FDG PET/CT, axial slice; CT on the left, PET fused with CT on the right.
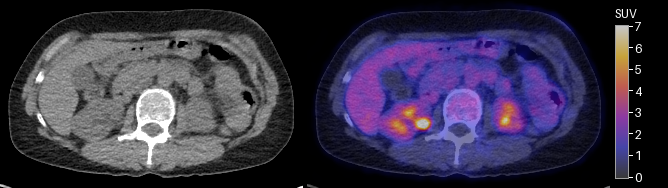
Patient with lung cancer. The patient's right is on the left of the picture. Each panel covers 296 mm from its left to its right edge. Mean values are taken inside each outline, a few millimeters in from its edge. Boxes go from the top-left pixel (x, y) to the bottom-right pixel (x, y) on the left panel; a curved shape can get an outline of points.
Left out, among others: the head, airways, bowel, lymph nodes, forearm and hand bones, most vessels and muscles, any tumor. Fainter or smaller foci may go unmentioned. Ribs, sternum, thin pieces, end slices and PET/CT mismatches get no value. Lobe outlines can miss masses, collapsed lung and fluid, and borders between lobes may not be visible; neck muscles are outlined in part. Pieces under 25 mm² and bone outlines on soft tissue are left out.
Abdomen.
On this slice:
Gallbladder: (72, 65) to (94, 88); SUVmean about 0.7
Left kidney: (189, 100) to (215, 130); SUVmean about 4.3
Right kidney: (73, 102) to (112, 138); SUVmean about 3.6
Liver: outline (90, 42) (131, 45) (78, 65) (71, 72) (77, 104) (72, 112) (71, 128) (66, 135) (61, 135) (42, 115) (39, 91) (45, 75) (56, 62); SUVmean about 2.6
Pancreas: (122, 62) to (148, 74)
Stomach: (137, 32) to (200, 58) and (99, 52) to (125, 68); SUVmean about 1.9
Aorta: (158, 72) to (172, 85)
Inferior vena cava: (132, 79) to (146, 90)
Left deep back muscles: (154, 142) to (218, 168); SUVmean about 0.8
Right deep back muscles: (87, 143) to (146, 167); SUVmean about 0.8
Left psoas: (176, 105) to (186, 131)
Right psoas: (124, 108) to (132, 129)
Vertebra: outline (148, 90) (168, 93) (174, 107) (166, 127) (169, 137) (153, 144) (150, 163) (146, 140) (118, 139) (137, 129) (137, 103); SUVmean about 2.2
Right ribs: (36, 73) to (42, 82) and (38, 114) to (44, 125)
Increased uptake in or close to the left kidney lies at (193, 104) to (205, 125); peak SUV 6.7 in this picture. On PET there is increased uptake at (84, 120) to (98, 132) and (96, 107) to (123, 129), in or next to the right kidney (brightest of these: peak over SUV 7, where the scale ends).